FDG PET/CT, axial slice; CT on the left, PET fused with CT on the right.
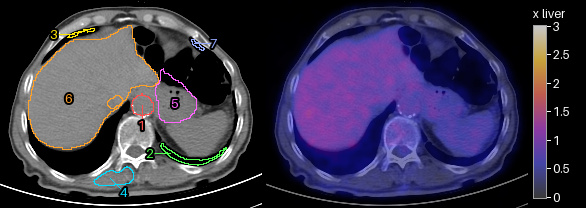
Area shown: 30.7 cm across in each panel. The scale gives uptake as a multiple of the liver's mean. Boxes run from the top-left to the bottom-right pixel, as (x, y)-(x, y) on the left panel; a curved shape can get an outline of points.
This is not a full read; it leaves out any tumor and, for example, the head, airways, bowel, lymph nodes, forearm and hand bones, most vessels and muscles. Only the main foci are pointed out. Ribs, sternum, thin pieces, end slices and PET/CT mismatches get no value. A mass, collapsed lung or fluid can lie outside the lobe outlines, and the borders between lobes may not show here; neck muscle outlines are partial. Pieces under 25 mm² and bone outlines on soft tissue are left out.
Level of the lung bases and upper abdomen.
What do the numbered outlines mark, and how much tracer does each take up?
1: aorta, mean uptake 0.8 times the liver's
2: left lower lobe
3: right middle lobe
4: right deep back muscles, mean uptake 0.4 times the liver's
5: stomach, mean uptake 0.7 times the liver's
6: liver, here 1.0 times the whole liver's mean
7: left upper lobe
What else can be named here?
Right lower lobe: outline (127, 102) (127, 109) (119, 116) (114, 128) (107, 159) (90, 172) (60, 172) (47, 164) (33, 149) (30, 132) (38, 143) (50, 150) (81, 150) (95, 140) (105, 121); mean uptake 0.5 times the liver's
Spleen: (167, 110)-(227, 156); mean uptake 0.7 times the liver's
Inferior vena cava: (108, 96)-(121, 107)
Left deep back muscles: (141, 165)-(182, 183); mean uptake 0.3 times the liver's
Vertebra: (115, 117)-(156, 170); mean uptake 0.8 times the liver's
Right ribs: (49, 34)-(60, 49) and (24, 75)-(31, 92) and (22, 113)-(26, 131) and (26, 143)-(36, 159) and (90, 152)-(115, 176) and (50, 170)-(72, 180)
Left ribs: (195, 34)-(210, 48) and (223, 61)-(233, 74) and (235, 90)-(240, 105) and (236, 117)-(242, 134) and (218, 147)-(231, 163) and (179, 165)-(201, 173)